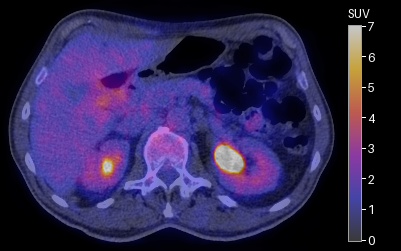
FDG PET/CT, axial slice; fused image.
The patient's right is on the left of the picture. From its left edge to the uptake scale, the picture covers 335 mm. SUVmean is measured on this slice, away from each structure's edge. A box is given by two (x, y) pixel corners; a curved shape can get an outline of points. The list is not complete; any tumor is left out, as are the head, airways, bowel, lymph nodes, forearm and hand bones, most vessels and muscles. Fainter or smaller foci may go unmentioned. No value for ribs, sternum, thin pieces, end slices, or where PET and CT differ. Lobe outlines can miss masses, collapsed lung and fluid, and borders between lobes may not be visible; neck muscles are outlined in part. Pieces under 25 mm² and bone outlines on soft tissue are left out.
Abdominal level.
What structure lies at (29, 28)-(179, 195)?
Liver, SUVmean 1.9.
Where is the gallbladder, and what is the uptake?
At (86, 82)-(111, 104); SUVmean 3.0, above the liver.
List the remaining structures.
Right psoas: (134, 153)-(141, 174)
Left psoas: (192, 149)-(201, 169)
Left deep back muscles: (177, 192)-(255, 228); SUVmean 0.8
Left kidney: (211, 138)-(279, 192); SUVmean 2.5, above the liver
Stomach: (131, 38)-(227, 86); SUVmean 0.2, well below the liver
Vertebrae (parts of two levels): (125, 127)-(210, 195) and (165, 204)-(170, 215); SUVmean 2.2
Right deep back muscles: (88, 195)-(162, 225); SUVmean 0.7
Right ribs: (35, 67)-(47, 83) and (23, 102)-(28, 117) and (25, 153)-(33, 171) and (52, 195)-(65, 206) and (97, 199)-(113, 208)
Left ribs: (299, 72)-(307, 88) and (314, 105)-(319, 118) and (311, 152)-(319, 169) and (219, 196)-(236, 206) and (271, 199)-(288, 209)
Pancreas: (132, 78)-(207, 108); SUVmean 1.6, below the liver
Inferior vena cava: (123, 110)-(151, 129); SUVmean 1.7, similar to the liver
Aorta: (166, 107)-(188, 129); SUVmean 1.8, similar to the liver
Right kidney: (80, 139)-(128, 189); SUVmean 3.4, above the liver
Increased uptake in or close to the left kidney lies at (214, 143)-(244, 174); peak above SUV 7, the top of the scale. Increased uptake in or close to the right kidney lies at (100, 157)-(114, 176); peak above SUV 7, the top of the scale.